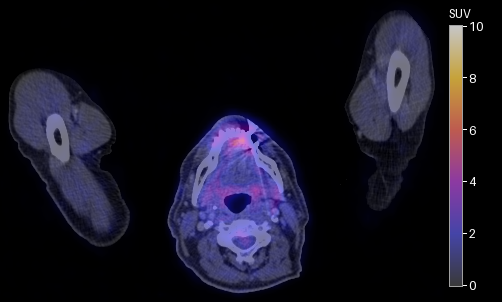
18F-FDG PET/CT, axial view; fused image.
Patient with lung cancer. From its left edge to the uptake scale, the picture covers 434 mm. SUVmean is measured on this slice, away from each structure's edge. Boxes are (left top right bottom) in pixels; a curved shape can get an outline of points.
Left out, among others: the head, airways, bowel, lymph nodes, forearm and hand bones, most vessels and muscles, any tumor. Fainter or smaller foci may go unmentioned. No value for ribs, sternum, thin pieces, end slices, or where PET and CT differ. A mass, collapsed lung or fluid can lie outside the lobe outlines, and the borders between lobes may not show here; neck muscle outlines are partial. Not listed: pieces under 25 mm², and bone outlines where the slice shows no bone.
Level of the upper cervical spine.
On this slice:
Left humerus: (387 47 408 113); SUVmean 0.4
Right humerus: (46 112 69 163); SUVmean 0.5
Cervical vertebra: (217 221 270 261); SUVmean 1.8
A focus of increased uptake lies at the level of the upper neck, over 4 cm in front of the spine, near the midline, at (228 125 252 154); peak SUV 5.2 in this picture. Focal uptake at the level of the upper neck, left of the midline, in front of the spine, at (249 185 263 199): peak SUV 4.2 in this picture. A focus of increased uptake lies at the level of the upper neck, right of the midline, in front of the spine, at (215 187 239 201); peak SUV 3.6 in this picture. Focal uptake at the level of the upper neck, over 4 cm in front of the spine, at (213 132 221 144): peak SUV 3.4 in this picture. There is a focus of increased uptake at the level of the upper neck, left of the midline, in front of the spine (peak SUV 3.3 in this picture), at (274 188 277 202).